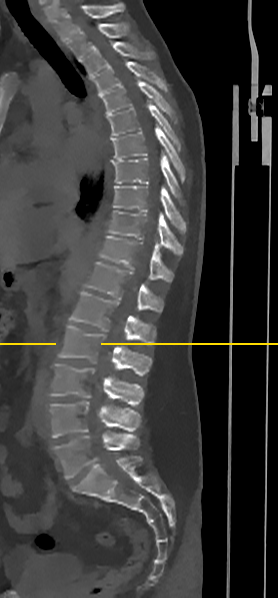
Sagittal CT along the spine; the yellow line, broken over the vertebra, marks the level of the next picture.
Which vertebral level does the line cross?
The line runs through the body of L2.
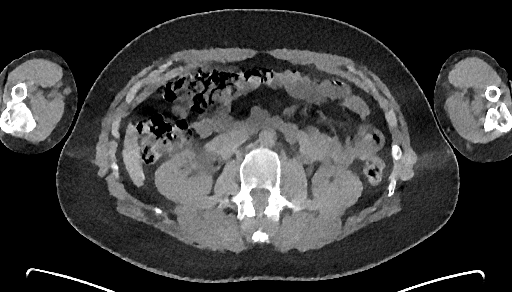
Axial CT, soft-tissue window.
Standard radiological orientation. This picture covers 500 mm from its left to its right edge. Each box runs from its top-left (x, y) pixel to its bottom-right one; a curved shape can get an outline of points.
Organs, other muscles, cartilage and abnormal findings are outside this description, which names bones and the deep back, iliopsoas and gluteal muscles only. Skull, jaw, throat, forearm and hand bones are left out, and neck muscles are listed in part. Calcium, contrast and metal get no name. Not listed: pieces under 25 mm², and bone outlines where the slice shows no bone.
The part of L1 is at (252, 232) to (266, 240) and (247, 203) to (254, 216) and (265, 206) to (272, 214). L2 vertebra: outline (258, 149) (269, 149) (277, 154) (280, 161) (278, 193) (300, 206) (300, 210) (282, 206) (276, 219) (269, 202) (272, 192) (258, 185) (249, 189) (251, 200) (243, 216) (238, 217) (238, 207) (234, 203) (224, 202) (241, 190) (239, 169) (242, 160). The left 10th rib is at (392, 146) to (400, 158). Left 11th rib: (389, 181) to (394, 195). Left deep back muscles: (269, 210) to (336, 248). Right deep back muscles at (181, 212) to (251, 249). Left psoas: (284, 159) to (305, 197). Right psoas at (215, 162) to (236, 194).